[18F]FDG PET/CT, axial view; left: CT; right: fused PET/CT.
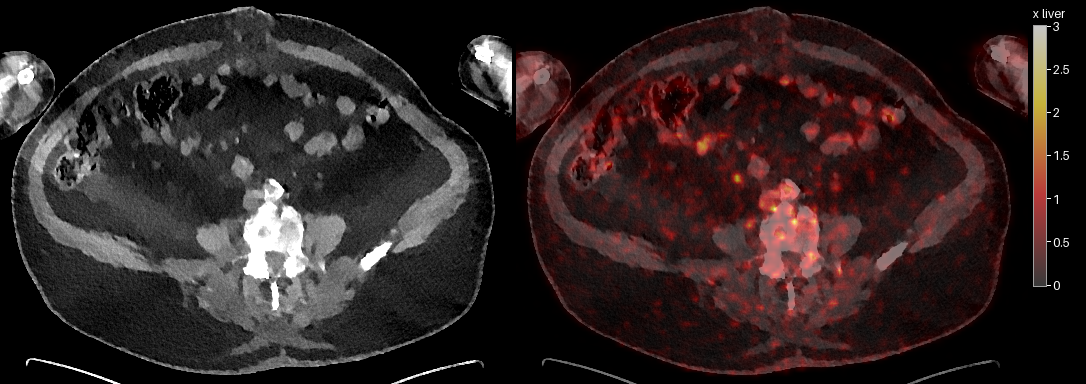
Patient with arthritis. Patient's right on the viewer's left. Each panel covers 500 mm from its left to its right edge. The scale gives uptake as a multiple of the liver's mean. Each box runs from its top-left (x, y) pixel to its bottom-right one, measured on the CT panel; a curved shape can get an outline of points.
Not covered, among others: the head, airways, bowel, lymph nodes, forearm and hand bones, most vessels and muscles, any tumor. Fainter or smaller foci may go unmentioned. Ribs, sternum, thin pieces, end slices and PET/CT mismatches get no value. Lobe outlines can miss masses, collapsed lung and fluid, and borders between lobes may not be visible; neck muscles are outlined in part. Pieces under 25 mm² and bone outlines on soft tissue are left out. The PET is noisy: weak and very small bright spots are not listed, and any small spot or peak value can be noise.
Lower abdomen, at the iliac crests.
[{"structure": "aorta", "location": "(267, 183) to (278, 195)"}, {"structure": "inferior vena cava", "location": "(242, 190) to (263, 209)", "uptake": "mean uptake 1.0 times the liver's"}, {"structure": "left deep back muscles", "location": "(283, 272) to (350, 328)", "uptake": "mean uptake 0.4 times the liver's"}, {"structure": "right deep back muscles", "location": "(200, 272) to (267, 327)", "uptake": "mean uptake 0.3 times the liver's"}, {"structure": "left psoas", "location": "(306, 217) to (342, 256)", "uptake": "mean uptake 0.4 times the liver's"}, {"structure": "right psoas", "location": "(201, 220) to (240, 256)", "uptake": "mean uptake 0.2 times the liver's"}, {"structure": "left ilium", "location": "outline (390, 240) (390, 247) (387, 252) (374, 265) (364, 270) (361, 267) (361, 260)"}, {"structure": "vertebrae (parts of two levels)", "location": "(244, 206) to (324, 275) and (255, 266) to (268, 278) and (287, 266) to (294, 276) and (272, 283) to (278, 308)", "uptake": "mean uptake 0.8 times the liver's"}]